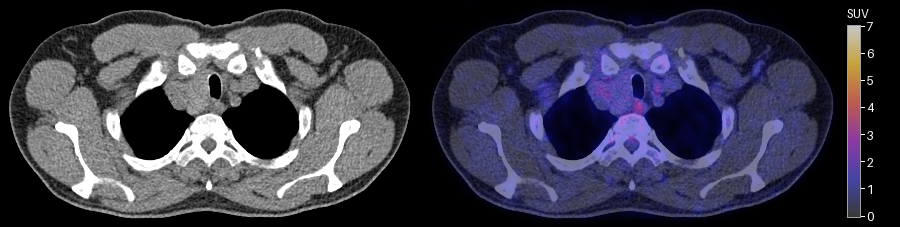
PET/CT with FDG, transverse slice; CT on the left, PET fused with CT on the right.
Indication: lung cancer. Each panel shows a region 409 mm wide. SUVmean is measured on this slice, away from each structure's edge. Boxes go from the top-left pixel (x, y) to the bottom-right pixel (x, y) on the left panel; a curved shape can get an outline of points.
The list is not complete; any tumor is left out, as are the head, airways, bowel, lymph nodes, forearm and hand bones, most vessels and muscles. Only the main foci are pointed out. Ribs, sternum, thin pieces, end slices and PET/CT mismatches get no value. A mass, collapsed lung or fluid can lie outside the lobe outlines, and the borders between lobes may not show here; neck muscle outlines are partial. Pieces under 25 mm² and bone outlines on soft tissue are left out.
The slice passes through the thoracic inlet.
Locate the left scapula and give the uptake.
Outline (348, 119) (358, 121) (359, 127) (344, 141) (334, 165) (334, 173) (341, 185) (328, 191) (328, 178) (321, 174) (298, 179) (280, 196) (278, 192) (286, 183) (313, 173) (328, 162) (337, 148) (340, 126); SUVmean about 0.7.
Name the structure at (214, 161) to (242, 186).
Left deep back muscles, SUVmean about 0.8.
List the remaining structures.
Right ribs: (136, 64) to (164, 96) and (108, 114) to (121, 139) and outline (188, 130) (190, 140) (181, 146) (173, 160) (156, 169) (137, 169) (125, 158) (128, 156) (142, 161) (159, 159) (171, 151)
Right scapula: outline (59, 122) (75, 126) (81, 156) (86, 159) (83, 160) (90, 170) (99, 178) (120, 181) (131, 190) (131, 199) (121, 187) (112, 185) (113, 181) (105, 183) (104, 179) (92, 187) (87, 197) (73, 189) (83, 179) (84, 171) (71, 139) (56, 129); SUVmean about 0.8
Left ribs: outline (265, 60) (272, 68) (273, 75) (284, 87) (285, 93) (275, 86) (263, 83) (256, 70) (257, 68) (262, 69) and (299, 110) to (310, 138) and (226, 131) to (256, 164) and (266, 151) to (296, 167)
Right thyroid lobe: (193, 69) to (210, 95); SUVmean about 1.6
Right clavicle: (177, 53) to (195, 74); SUVmean about 1.1
Left clavicle: (228, 53) to (247, 73); SUVmean about 1.7
Left upper lobe: (223, 85) to (296, 158); SUVmean about 0.5
Right upper lobe: (122, 88) to (190, 158); SUVmean about 0.4
Sternum: (185, 42) to (238, 59)
Left thyroid lobe: (221, 74) to (226, 85)
Right deep back muscles: (171, 159) to (204, 186); SUVmean about 0.7
Vertebrae (parts of two levels): (191, 114) to (227, 135) and (177, 136) to (239, 166) and (206, 181) to (210, 189); SUVmean about 1.5